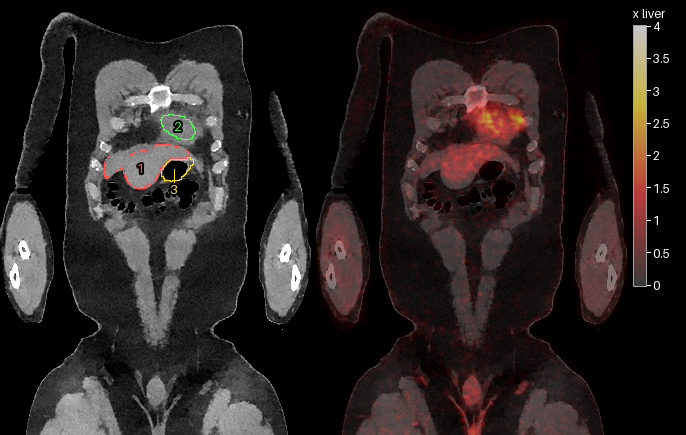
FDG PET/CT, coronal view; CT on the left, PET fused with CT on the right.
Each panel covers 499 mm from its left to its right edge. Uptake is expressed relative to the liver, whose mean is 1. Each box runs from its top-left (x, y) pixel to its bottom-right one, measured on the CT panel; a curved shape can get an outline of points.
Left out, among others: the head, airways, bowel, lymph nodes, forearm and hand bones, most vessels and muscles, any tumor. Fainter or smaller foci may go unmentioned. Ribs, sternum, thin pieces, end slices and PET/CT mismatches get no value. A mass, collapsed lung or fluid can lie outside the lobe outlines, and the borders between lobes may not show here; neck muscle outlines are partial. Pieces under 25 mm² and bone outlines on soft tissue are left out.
The plane lies in the front part of the trunk.
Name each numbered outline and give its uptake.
1: liver, mean uptake on this slice 0.9 times the whole liver's mean
2: right ventricle
3: stomach, mean uptake 0.2 times the liver's
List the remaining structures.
Sternum: (148, 85) to (170, 111)
Right ribs: (100, 142) to (102, 146) and (92, 160) to (95, 166)
Left rib: (216, 141) to (220, 146)